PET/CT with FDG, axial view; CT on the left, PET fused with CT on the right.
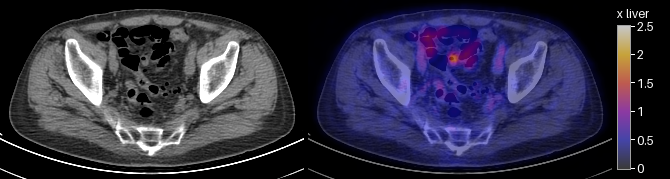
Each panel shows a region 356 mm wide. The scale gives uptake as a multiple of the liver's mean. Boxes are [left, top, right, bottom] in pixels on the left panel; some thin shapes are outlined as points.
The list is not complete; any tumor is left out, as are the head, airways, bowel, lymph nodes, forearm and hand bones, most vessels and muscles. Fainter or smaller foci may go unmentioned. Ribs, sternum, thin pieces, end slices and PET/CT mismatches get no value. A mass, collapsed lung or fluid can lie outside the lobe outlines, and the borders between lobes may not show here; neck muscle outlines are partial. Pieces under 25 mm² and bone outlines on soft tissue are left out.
Pelvis.
[{"structure": "left external iliac artery", "location": "[188, 45, 196, 57]"}, {"structure": "right external iliac artery", "location": "[109, 49, 114, 59]"}, {"structure": "left external iliac vein", "location": "[184, 55, 194, 75]"}, {"structure": "right external iliac vein", "location": "[109, 59, 117, 72]"}, {"structure": "right deep back muscles", "location": "[131, 146, 138, 150]"}, {"structure": "left gluteus maximus", "location": "[182, 112, 262, 150]", "uptake": "mean uptake 0.3 times the liver's"}, {"structure": "right gluteus maximus", "location": "[35, 105, 119, 151]", "uptake": "mean uptake 0.3 times the liver's"}, {"structure": "left gluteus medius", "location": "[216, 54, 273, 111]", "uptake": "mean uptake 0.3 times the liver's"}, {"structure": "right gluteus medius", "location": "[30, 53, 64, 106]", "uptake": "mean uptake 0.3 times the liver's"}, {"structure": "left gluteus minimus", "location": "outline 246,47 254,53 251,76 233,95 222,99 221,94 239,73 242,53", "uptake": "mean uptake 0.3 times the liver's"}, {"structure": "right gluteus minimus", "location": "outline 54,45 59,49 64,74 80,91 83,99 68,94 50,75 48,56 49,49", "uptake": "mean uptake 0.3 times the liver's"}, {"structure": "left iliopsoas", "location": "[197, 31, 239, 63]", "uptake": "mean uptake 0.3 times the liver's"}, {"structure": "right iliopsoas", "location": "outline 70,31 104,51 102,65 95,64 73,39 65,36", "uptake": "mean uptake 0.4 times the liver's"}, {"structure": "left ilium", "location": "[200, 41, 239, 102]", "uptake": "mean uptake 0.3 times the liver's"}, {"structure": "right ilium", "location": "[65, 39, 102, 105]", "uptake": "mean uptake 0.4 times the liver's"}, {"structure": "sacrum", "location": "[116, 121, 183, 155]", "uptake": "mean uptake 0.4 times the liver's"}]